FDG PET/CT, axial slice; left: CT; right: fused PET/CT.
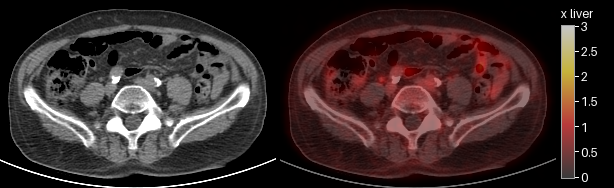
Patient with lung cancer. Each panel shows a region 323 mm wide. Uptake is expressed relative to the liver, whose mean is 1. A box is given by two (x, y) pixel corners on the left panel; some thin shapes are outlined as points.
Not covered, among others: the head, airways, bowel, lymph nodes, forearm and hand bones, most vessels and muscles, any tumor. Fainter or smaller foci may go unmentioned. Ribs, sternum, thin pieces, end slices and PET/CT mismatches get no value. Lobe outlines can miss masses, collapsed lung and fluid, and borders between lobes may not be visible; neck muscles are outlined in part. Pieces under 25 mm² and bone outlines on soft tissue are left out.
Level of the iliac crests.
On this slice:
Left iliac artery: (146, 74)-(161, 86)
Right iliac artery: (109, 67)-(122, 82)
Left iliac vein: (135, 77)-(154, 91)
Right iliac vein: (105, 82)-(116, 94)
Left deep back muscles: (140, 134)-(169, 162); mean uptake 0.3 times the liver's
Right deep back muscles: (95, 131)-(127, 160); mean uptake 0.3 times the liver's
Left gluteus medius: (185, 111)-(236, 142); mean uptake 0.3 times the liver's
Right gluteus medius: (39, 116)-(77, 141); mean uptake 0.3 times the liver's
Left psoas: (166, 78)-(190, 107); mean uptake 0.3 times the liver's
Left iliacus: (189, 103)-(219, 115)
Right psoas: (81, 83)-(103, 105); mean uptake 0.3 times the liver's
Left ilium: outline (246, 87) (249, 94) (243, 106) (195, 127) (176, 146) (173, 145) (169, 137) (182, 120) (215, 110) (238, 88); mean uptake 0.4 times the liver's
Right ilium: outline (25, 89) (30, 89) (54, 111) (82, 123) (91, 132) (92, 143) (86, 146) (69, 128) (32, 109) (24, 95); mean uptake 0.4 times the liver's
Vertebra: (110, 86)-(160, 149); mean uptake 0.6 times the liver's